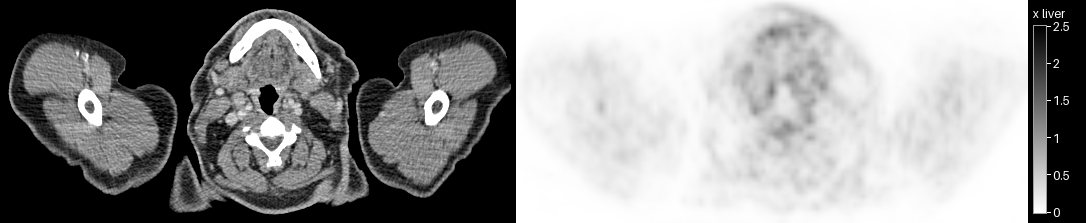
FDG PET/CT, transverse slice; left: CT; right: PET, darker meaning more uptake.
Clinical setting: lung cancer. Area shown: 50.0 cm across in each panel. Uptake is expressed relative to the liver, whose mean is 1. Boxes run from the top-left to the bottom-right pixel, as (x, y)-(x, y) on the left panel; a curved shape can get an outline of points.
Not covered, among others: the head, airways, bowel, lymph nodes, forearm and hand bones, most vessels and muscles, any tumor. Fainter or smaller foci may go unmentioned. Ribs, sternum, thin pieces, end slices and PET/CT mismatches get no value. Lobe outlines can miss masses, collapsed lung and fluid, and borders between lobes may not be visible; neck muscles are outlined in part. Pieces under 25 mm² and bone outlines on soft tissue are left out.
Level of the middle cervical spine.
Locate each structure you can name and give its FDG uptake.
Anatomy and uptake:
- Left humerus: (425, 89)-(448, 124); mean uptake 0.4 times the liver's
- Right humerus: (78, 88)-(101, 125); mean uptake 0.3 times the liver's
- Cervical vertebra: outline (269, 116) (283, 125) (284, 134) (291, 132) (291, 124) (300, 128) (294, 133) (293, 143) (284, 145) (277, 154) (280, 165) (268, 166) (268, 154) (247, 141) (254, 136) (269, 151) (277, 149) (286, 137) (281, 133) (266, 135) (262, 130) (266, 127) (262, 126) (266, 125); mean uptake 0.9 times the liver's